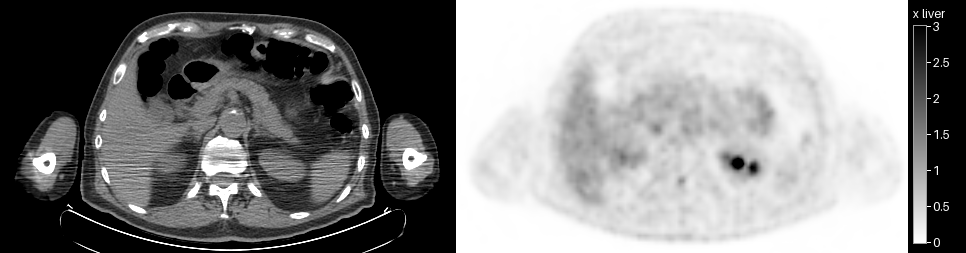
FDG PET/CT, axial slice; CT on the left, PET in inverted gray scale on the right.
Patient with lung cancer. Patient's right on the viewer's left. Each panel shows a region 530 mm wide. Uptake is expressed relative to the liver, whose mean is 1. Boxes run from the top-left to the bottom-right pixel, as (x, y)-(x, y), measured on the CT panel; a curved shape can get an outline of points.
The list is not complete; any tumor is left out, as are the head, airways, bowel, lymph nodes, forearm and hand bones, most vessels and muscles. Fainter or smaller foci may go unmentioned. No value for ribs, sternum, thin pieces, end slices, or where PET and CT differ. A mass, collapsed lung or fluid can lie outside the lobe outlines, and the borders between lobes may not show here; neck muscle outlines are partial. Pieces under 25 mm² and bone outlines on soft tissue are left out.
Abdomen.
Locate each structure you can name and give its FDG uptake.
Left adrenal gland: (254, 125)-(266, 137). Right adrenal gland at (187, 131)-(202, 142). Gallbladder: (150, 100)-(163, 115). Left kidney, (259, 150)-(303, 181), mean uptake 2.0 times the liver's. Right kidney at (158, 154)-(184, 171). The liver is at (103, 57)-(190, 206), here 1.0 times the whole liver's mean. Pancreas outline (231, 77) (248, 79) (261, 85) (299, 143) (289, 143) (280, 137) (273, 137) (260, 124) (258, 108) (253, 105) (249, 95) (240, 89) (230, 88) (224, 90) (220, 98) (199, 102) (219, 80): mean uptake 0.7 times the liver's. Spleen: (310, 150)-(350, 202). The stomach is at (183, 59)-(264, 88), mean uptake 0.5 times the liver's. Aorta, (221, 111)-(245, 137), mean uptake 0.9 times the liver's. The inferior vena cava is at (191, 113)-(216, 131), mean uptake 1.0 times the liver's. The portal and splenic vein is at (191, 100)-(216, 111) and (253, 106)-(258, 117). Left deep back muscles (231, 198)-(284, 226): mean uptake 0.3 times the liver's. Right deep back muscles (159, 200)-(219, 224): mean uptake 0.4 times the liver's. The left humerus is at (403, 148)-(425, 169), mean uptake 0.2 times the liver's. Right humerus (33, 152)-(55, 173): mean uptake 0.2 times the liver's. Vertebrae (parts of two levels) at (208, 137)-(239, 148) and (202, 161)-(244, 175) and outline (213, 185) (222, 190) (235, 185) (236, 192) (228, 195) (225, 210) (221, 198) (217, 194) (209, 193). Right ribs at (114, 64)-(125, 83) and (100, 110)-(105, 120) and (95, 135)-(100, 147) and (102, 167)-(108, 182) and (187, 182)-(201, 197) and (129, 205)-(144, 213). The left ribs are at (352, 81)-(360, 100) and (363, 125)-(368, 137) and (358, 156)-(364, 169) and (248, 183)-(261, 196) and (338, 187)-(350, 201) and (290, 213)-(308, 218).
Increased uptake in or close to the left kidney lies at (274, 156)-(288, 169) and (293, 163)-(301, 172); highest among them: peak above 3 times the liver's mean, the top of the scale.